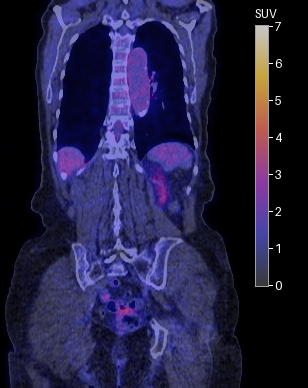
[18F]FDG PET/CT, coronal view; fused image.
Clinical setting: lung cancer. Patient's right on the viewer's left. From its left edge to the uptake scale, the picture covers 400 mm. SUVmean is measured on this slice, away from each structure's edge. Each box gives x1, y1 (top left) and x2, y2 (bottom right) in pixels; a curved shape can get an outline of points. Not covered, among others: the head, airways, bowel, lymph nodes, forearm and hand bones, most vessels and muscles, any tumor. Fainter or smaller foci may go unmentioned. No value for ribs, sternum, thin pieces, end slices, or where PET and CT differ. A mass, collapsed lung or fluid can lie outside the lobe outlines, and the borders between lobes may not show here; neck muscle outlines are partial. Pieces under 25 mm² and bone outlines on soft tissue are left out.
The plane lies in the back part of the trunk.
Structures:
Left kidney: x1=161 y1=195 x2=163 y2=200
Liver: x1=59 y1=148 x2=82 y2=171; SUVmean about 2.2
Left lower lobe: x1=134 y1=73 x2=193 y2=158 and x1=149 y1=67 x2=153 y2=74; SUVmean about 0.7
Right lower lobe: x1=57 y1=56 x2=111 y2=158; SUVmean about 0.6
Left upper lobe: x1=133 y1=22 x2=183 y2=85; SUVmean about 0.6
Right upper lobe: x1=65 y1=24 x2=111 y2=72; SUVmean about 0.6
Spleen: x1=147 y1=142 x2=184 y2=171; SUVmean about 2.0
Aorta: x1=128 y1=49 x2=149 y2=115; SUVmean about 1.9
Left deep back muscles: x1=119 y1=163 x2=152 y2=245 and x1=128 y1=0 x2=144 y2=18; SUVmean about 0.9
Right deep back muscles: x1=73 y1=159 x2=113 y2=252 and x1=103 y1=2 x2=121 y2=20; SUVmean about 0.9
Left gluteus maximus: x1=172 y1=341 x2=204 y2=387 and x1=178 y1=283 x2=211 y2=325; SUVmean about 0.6
Right gluteus maximus: x1=32 y1=257 x2=92 y2=376; SUVmean about 0.6
Left gluteus medius: x1=167 y1=244 x2=204 y2=295 and x1=205 y1=289 x2=212 y2=299; SUVmean about 0.7
Right gluteus medius: x1=68 y1=251 x2=73 y2=265
Left ilium: x1=147 y1=236 x2=181 y2=290; SUVmean about 1.2
Left hip bone: x1=150 y1=319 x2=167 y2=357; SUVmean about 0.8
Right ilium: x1=71 y1=242 x2=89 y2=288; SUVmean about 1.2
Sacrum: x1=119 y1=249 x2=150 y2=282 and x1=87 y1=261 x2=102 y2=284 and x1=107 y1=262 x2=126 y2=275 and x1=104 y1=255 x2=115 y2=261; SUVmean about 1.0
Left scapula: outline 180,21 194,21 190,32 194,74 189,37 185,28 180,25 and x1=196 y1=0 x2=210 y2=12 and x1=190 y1=77 x2=195 y2=102; SUVmean about 0.8
Right scapula: outline 54,6 59,6 60,7 60,16 61,17 61,20 63,21 65,24 69,24 70,22 71,22 72,24 74,24 76,21 77,21 77,23 76,25 68,25 66,29 64,30 64,33 61,37 60,44 58,47 58,51 57,52 57,57 56,58 56,61 55,62 55,66 53,69 53,72 50,77 50,100 49,102 48,102 46,98 46,90 47,89 48,82 50,78 51,71 53,70 53,67 54,66 54,62 56,59 56,54 57,53 57,45 59,42 59,39 62,33 62,26 60,25 59,22 56,18 56,13 54,12 54,9 53,8
Vertebrae (parts of 17 levels): x1=123 y1=0 x2=127 y2=3 and x1=121 y1=9 x2=127 y2=18 and x1=103 y1=15 x2=121 y2=27 and x1=126 y1=19 x2=141 y2=27 and x1=112 y1=34 x2=130 y2=50 and x1=112 y1=49 x2=127 y2=63 and x1=112 y1=64 x2=126 y2=74 and x1=110 y1=75 x2=127 y2=87 and x1=109 y1=88 x2=129 y2=102 and x1=108 y1=103 x2=129 y2=117 and x1=107 y1=118 x2=116 y2=128 and x1=121 y1=118 x2=129 y2=130 and x1=102 y1=131 x2=129 y2=158 and x1=102 y1=154 x2=106 y2=158 and x1=125 y1=154 x2=127 y2=162 and x1=112 y1=165 x2=117 y2=177 and x1=112 y1=182 x2=117 y2=196 and x1=112 y1=197 x2=120 y2=211 and x1=114 y1=212 x2=119 y2=224 and x1=114 y1=225 x2=118 y2=235 and x1=114 y1=238 x2=123 y2=248 and x1=125 y1=249 x2=132 y2=254; SUVmean about 1.7
Right ribs: x1=109 y1=32 x2=113 y2=38 and x1=69 y1=34 x2=77 y2=44 and x1=64 y1=52 x2=68 y2=63 and x1=61 y1=69 x2=64 y2=80 and x1=59 y1=90 x2=62 y2=98 and x1=56 y1=109 x2=59 y2=119 and x1=104 y1=116 x2=107 y2=125 and x1=53 y1=129 x2=55 y2=140 and x1=98 y1=139 x2=103 y2=145 and x1=53 y1=152 x2=56 y2=162 and x1=61 y1=172 x2=66 y2=179
Left ribs: x1=147 y1=19 x2=152 y2=20 and x1=139 y1=22 x2=143 y2=23 and x1=163 y1=22 x2=177 y2=38 and x1=178 y1=45 x2=183 y2=55 and x1=182 y1=60 x2=185 y2=70 and x1=183 y1=77 x2=186 y2=87 and x1=184 y1=94 x2=187 y2=104 and x1=187 y1=112 x2=190 y2=123 and x1=130 y1=118 x2=132 y2=125 and x1=194 y1=137 x2=196 y2=147 and x1=130 y1=141 x2=134 y2=147 and x1=135 y1=165 x2=141 y2=171 and x1=194 y1=167 x2=196 y2=175 and x1=187 y1=186 x2=190 y2=192